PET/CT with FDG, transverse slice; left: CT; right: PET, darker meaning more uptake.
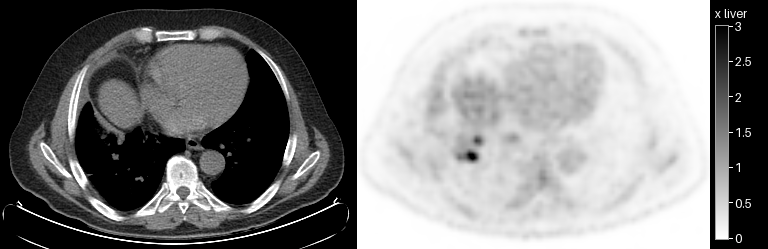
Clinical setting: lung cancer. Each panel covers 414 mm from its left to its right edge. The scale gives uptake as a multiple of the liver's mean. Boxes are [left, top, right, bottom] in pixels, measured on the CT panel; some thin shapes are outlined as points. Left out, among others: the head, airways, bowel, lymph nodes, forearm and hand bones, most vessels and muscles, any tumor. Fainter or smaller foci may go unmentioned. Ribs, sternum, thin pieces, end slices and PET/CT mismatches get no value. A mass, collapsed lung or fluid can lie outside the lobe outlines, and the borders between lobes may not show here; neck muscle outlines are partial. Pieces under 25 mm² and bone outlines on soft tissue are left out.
Level of the lung bases and upper abdomen.
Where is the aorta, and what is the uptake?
At [199, 149, 224, 174]; mean uptake 0.8 times the liver's.
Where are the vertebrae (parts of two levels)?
At [158, 157, 209, 211] and [179, 203, 187, 212].
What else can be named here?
Sternum: [155, 31, 193, 40]
Right scapula: outline 41,143 45,144 50,149 56,160 70,176 63,174 45,156 41,148
Right ribs: outline 83,69 85,69 75,105 73,130 69,135 70,101 78,76 and [71, 163, 86, 188] and outline 165,184 167,192 154,211 151,214 134,217 158,194 and outline 94,200 113,211 121,219 116,220 102,213 91,202
Liver: [98, 79, 142, 128]; mean uptake on this slice 1.1 times the whole liver's mean
Right ventricle: [152, 44, 216, 81]; mean uptake 0.7 times the liver's
Myocardium: outline 221,48 231,49 241,57 246,67 246,84 232,108 221,118 211,120 209,116 228,100 237,85 237,64 227,55 218,55 205,66 196,81 183,83 182,80 203,57
Left ventricle: [179, 56, 238, 115]; mean uptake 0.8 times the liver's
Left lower lobe: [202, 84, 288, 204]; mean uptake 0.2 times the liver's
Left atrium: [163, 100, 208, 134]; mean uptake 0.8 times the liver's
Left scapula: [294, 152, 319, 177]
Right atrium: [138, 68, 168, 120]; mean uptake 0.8 times the liver's
Right deep back muscles: [149, 206, 180, 224]; mean uptake 0.5 times the liver's
Left ribs: outline 261,53 278,69 284,82 288,99 274,72 and [283, 137, 295, 165] and outline 200,183 211,195 228,207 223,210 216,210 206,197 197,191 and outline 274,184 277,185 277,189 265,203 250,212 244,211
Left upper lobe: [242, 50, 278, 105]; mean uptake 0.2 times the liver's
Left deep back muscles: [188, 206, 222, 224]; mean uptake 0.3 times the liver's
Right lower lobe: [75, 103, 184, 210]; mean uptake 0.5 times the liver's outside the focus
Focal uptake at the edge of the right lower lobe, at [101, 151, 121, 161]: peak above 3 times the liver's mean, the top of the scale.